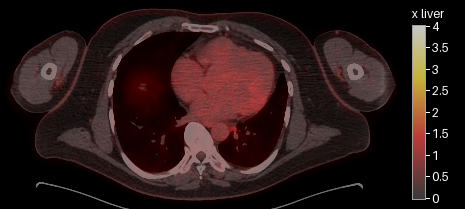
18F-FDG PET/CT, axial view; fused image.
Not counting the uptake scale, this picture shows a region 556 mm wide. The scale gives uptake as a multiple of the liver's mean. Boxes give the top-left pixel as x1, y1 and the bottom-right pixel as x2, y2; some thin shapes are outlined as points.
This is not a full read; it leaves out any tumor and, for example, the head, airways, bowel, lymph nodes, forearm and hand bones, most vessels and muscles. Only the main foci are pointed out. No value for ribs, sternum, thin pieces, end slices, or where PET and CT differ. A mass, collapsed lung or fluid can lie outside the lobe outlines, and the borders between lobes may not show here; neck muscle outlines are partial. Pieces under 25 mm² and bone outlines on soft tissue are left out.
Thoracic level.
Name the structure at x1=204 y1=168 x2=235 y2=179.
Left deep back muscles, mean uptake 0.3 times the liver's.
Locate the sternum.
At x1=189 y1=24 x2=215 y2=32.
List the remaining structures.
Left atrium: x1=192 y1=90 x2=239 y2=119; mean uptake 0.8 times the liver's
Right middle lobe: x1=113 y1=34 x2=199 y2=103; mean uptake 0.3 times the liver's
Left lower lobe: x1=218 y1=121 x2=279 y2=167; mean uptake 0.3 times the liver's
Myocardium: outline 249,53 259,53 270,60 274,71 274,81 270,96 263,107 253,113 243,114 240,109 249,108 261,98 267,81 266,68 260,59 251,58 235,74 222,74 222,71 233,61; mean uptake 0.8 times the liver's
Right atrium: x1=171 y1=58 x2=204 y2=101; mean uptake 0.8 times the liver's
Aorta: x1=211 y1=123 x2=228 y2=142 and x1=205 y1=71 x2=216 y2=87; mean uptake 0.8 times the liver's
Left ribs: x1=254 y1=40 x2=272 y2=50 and x1=282 y1=59 x2=288 y2=70 and x1=288 y1=81 x2=292 y2=94 and x1=285 y1=106 x2=289 y2=125 and x1=212 y1=147 x2=230 y2=167 and outline 276,149 275,156 269,164 261,170 254,172 240,171 248,171 258,167 268,159
Right lower lobe: x1=113 y1=91 x2=184 y2=171; mean uptake 0.3 times the liver's
Right deep back muscles: x1=171 y1=168 x2=197 y2=183; mean uptake 0.3 times the liver's
Left ventricle: x1=217 y1=59 x2=266 y2=108; mean uptake 0.9 times the liver's
Right ventricle: x1=195 y1=38 x2=250 y2=70; mean uptake 0.7 times the liver's
Left upper lobe: x1=248 y1=73 x2=286 y2=131; mean uptake 0.2 times the liver's
Vertebrae (parts of two levels): outline 193,127 201,127 206,131 212,143 209,154 224,167 224,170 217,170 208,161 203,162 206,154 203,150 198,150 195,154 198,161 193,161 186,171 181,172 192,157 189,131 and x1=197 y1=166 x2=204 y2=173
Right humerus: x1=41 y1=63 x2=56 y2=79; mean uptake 0.2 times the liver's
Right ribs: x1=135 y1=31 x2=150 y2=44 and x1=113 y1=55 x2=121 y2=69 and x1=108 y1=80 x2=113 y2=94 and x1=110 y1=110 x2=113 y2=132 and outline 185,148 189,151 189,157 185,164 178,172 162,177 147,178 139,175 126,164 122,156 122,153 142,172 158,177 165,176 181,161 185,155
Left humerus: x1=347 y1=63 x2=363 y2=79; mean uptake 0.2 times the liver's